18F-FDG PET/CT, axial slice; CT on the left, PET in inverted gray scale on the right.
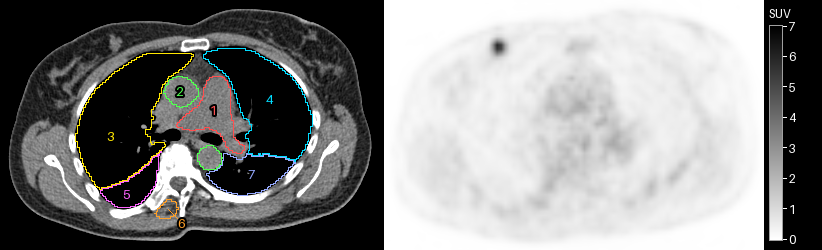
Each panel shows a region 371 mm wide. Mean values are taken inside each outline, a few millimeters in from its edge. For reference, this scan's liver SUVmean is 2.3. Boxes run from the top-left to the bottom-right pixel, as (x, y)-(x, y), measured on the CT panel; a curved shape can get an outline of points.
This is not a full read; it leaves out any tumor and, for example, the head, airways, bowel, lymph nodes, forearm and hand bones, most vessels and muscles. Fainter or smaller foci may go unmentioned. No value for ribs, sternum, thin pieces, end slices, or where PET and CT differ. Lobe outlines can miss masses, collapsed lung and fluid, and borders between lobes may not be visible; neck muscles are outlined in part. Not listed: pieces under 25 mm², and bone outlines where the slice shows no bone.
The slice passes through the chest.
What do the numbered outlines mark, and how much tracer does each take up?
1: pulmonary artery, SUVmean about 1.4, below the liver
2: aorta, SUVmean about 1.3, below the liver
3: right upper lobe, SUVmean about 0.5, well below the liver
4: left upper lobe, SUVmean about 0.5, well below the liver
5: right lower lobe, SUVmean about 0.6, well below the liver
6: right deep back muscles, SUVmean about 0.8
7: left lower lobe, SUVmean about 0.7, well below the liver
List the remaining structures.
Left deep back muscles: (188, 194)-(222, 213); SUVmean about 0.8
Left scapula: (298, 140)-(338, 195)
Right scapula: outline (48, 155) (53, 155) (57, 159) (68, 186) (80, 197) (87, 200) (93, 209) (90, 209) (67, 188) (59, 169) (45, 161) (45, 157)
Sternum: (181, 38)-(209, 50)
Vertebrae (parts of two levels): (165, 146)-(193, 175) and outline (163, 159) (165, 170) (168, 173) (176, 174) (168, 179) (168, 184) (172, 190) (178, 193) (176, 195) (168, 193) (158, 207) (151, 209) (157, 194) (165, 184) (163, 181) (165, 176) (160, 169) and (182, 181)-(193, 192) and (179, 194)-(190, 215)
Right ribs: (77, 85)-(94, 116) and (69, 136)-(74, 152) and (74, 159)-(82, 175) and outline (158, 175) (162, 180) (161, 187) (150, 204) (145, 205) (142, 212) (127, 216) (112, 215) (112, 210) (128, 210) (145, 202) (155, 189) and (86, 184)-(98, 200)
Left ribs: (282, 65)-(307, 95) and (313, 111)-(319, 127) and (306, 136)-(316, 152) and (283, 164)-(301, 184) and outline (197, 170) (208, 184) (222, 192) (237, 196) (265, 195) (255, 201) (216, 199) (193, 178)
A focus of increased uptake lies in the chest, right of the midline, at (109, 41)-(120, 53); peak SUV 5.8 in this picture.